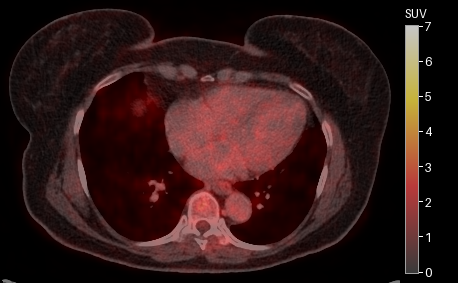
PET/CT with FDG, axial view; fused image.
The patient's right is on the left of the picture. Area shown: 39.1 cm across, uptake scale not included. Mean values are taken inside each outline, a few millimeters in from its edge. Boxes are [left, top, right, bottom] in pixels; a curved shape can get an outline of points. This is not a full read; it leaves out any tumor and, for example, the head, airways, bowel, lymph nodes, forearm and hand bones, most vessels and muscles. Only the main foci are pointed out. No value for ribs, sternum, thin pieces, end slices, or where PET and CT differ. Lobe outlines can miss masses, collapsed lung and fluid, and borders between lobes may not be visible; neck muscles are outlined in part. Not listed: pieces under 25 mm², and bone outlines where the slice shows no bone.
Thoracic level.
Outlined structures:
- Left lower lobe: [231, 128, 326, 244]; SUVmean 0.7
- Right lower lobe: [82, 133, 201, 240]; SUVmean 0.7
- Right middle lobe: [79, 73, 163, 157]; SUVmean 0.7
- Myocardium: outline 276,91 289,93 303,104 303,129 286,157 275,166 260,172 244,172 242,165 264,161 284,143 298,120 298,107 279,98 259,107 246,123 227,130 220,137 216,130 251,102; SUVmean 1.3
- Left atrium: [190, 142, 240, 177]; SUVmean 1.6
- Right atrium: [164, 104, 212, 157]; SUVmean 1.2
- Left ventricle: [219, 99, 297, 166]; SUVmean 1.5
- Right ventricle: [188, 85, 275, 130]; SUVmean 1.4
- Aorta: [225, 193, 250, 223]; SUVmean 1.7
- Left deep back muscles: [207, 241, 244, 260]; SUVmean 1.1
- Right deep back muscles: [162, 239, 198, 257]; SUVmean 0.9
- Vertebrae (parts of two levels): [177, 193, 221, 240] and [196, 239, 207, 248]; SUVmean 2.1
- Right ribs: [94, 75, 117, 90] and [74, 110, 83, 134] and [78, 161, 89, 197] and outline 184,216 186,217 186,223 174,239 158,244 141,244 155,241 167,235
- Left ribs: [290, 84, 311, 100] and [322, 121, 331, 146] and [316, 167, 326, 197] and outline 220,219 231,234 240,241 266,247 251,249 229,242 218,226